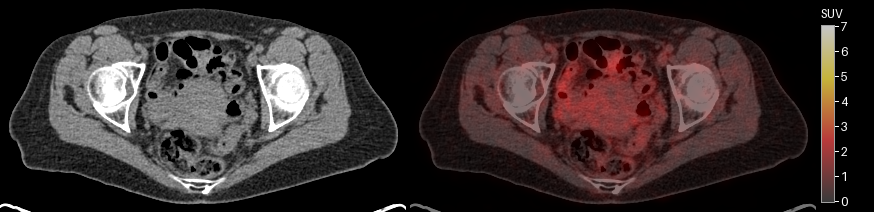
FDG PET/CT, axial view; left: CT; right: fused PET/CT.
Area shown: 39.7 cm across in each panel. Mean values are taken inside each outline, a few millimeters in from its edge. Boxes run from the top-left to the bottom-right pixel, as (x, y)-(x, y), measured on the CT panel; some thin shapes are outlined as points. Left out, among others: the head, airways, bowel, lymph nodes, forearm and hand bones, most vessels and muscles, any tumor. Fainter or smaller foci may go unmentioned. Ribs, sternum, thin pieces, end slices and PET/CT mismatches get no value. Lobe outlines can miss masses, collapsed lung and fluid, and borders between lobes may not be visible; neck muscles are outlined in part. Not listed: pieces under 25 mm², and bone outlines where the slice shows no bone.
The slice passes through the pelvis.
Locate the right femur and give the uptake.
At (88, 65)-(126, 107); mean SUV 0.5.
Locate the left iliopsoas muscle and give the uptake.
At (265, 35)-(298, 63); mean SUV 0.6.
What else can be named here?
Right external iliac or femoral vein: (140, 48)-(147, 58)
Right gluteus maximus: outline (55, 108) (101, 125) (165, 170) (173, 183) (162, 183) (96, 147) (66, 140) (52, 124); mean SUV 0.5
Left external iliac or femoral artery: (256, 44)-(264, 52)
Left iliac bone and acetabulum: (257, 65)-(307, 131); mean SUV 0.6
Left gluteus medius: (314, 59)-(344, 118); mean SUV 0.7
Left femur: (275, 74)-(308, 102); mean SUV 0.6
Left external iliac or femoral vein: (248, 52)-(256, 66)
Right external iliac or femoral artery: (134, 42)-(141, 49)
Right gluteus medius: (52, 64)-(73, 111); mean SUV 0.7
Right pelvic bone around the acetabulum: (94, 61)-(144, 131); mean SUV 0.7
Right iliopsoas muscle: (100, 32)-(135, 58); mean SUV 0.6
Left gluteus maximus: outline (343, 104) (347, 108) (347, 124) (338, 138) (280, 158) (250, 177) (234, 178) (240, 165) (263, 147) (333, 115); mean SUV 0.6
Left gluteus minimus: (303, 56)-(324, 114); mean SUV 0.7
Coccyx or lowest sacrum: (172, 176)-(221, 192)
Right gluteus minimus: (69, 78)-(91, 109)